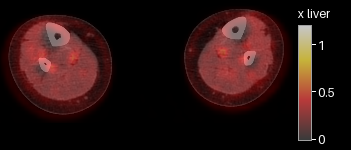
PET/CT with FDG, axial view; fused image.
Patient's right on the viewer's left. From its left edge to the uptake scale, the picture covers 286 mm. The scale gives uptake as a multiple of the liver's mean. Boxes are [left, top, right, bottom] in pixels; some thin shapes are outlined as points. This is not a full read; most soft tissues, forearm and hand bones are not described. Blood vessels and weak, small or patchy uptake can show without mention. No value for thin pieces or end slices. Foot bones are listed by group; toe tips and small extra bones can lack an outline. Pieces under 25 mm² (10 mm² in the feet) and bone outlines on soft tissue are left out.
Lower legs.
Structures:
Left fibula: [243, 51, 255, 65]
Right fibula: [38, 57, 50, 71]
Left tibia: [222, 16, 246, 39]; mean uptake 0.1 times the liver's
Right tibia: [46, 22, 69, 46]; mean uptake 0.1 times the liver's